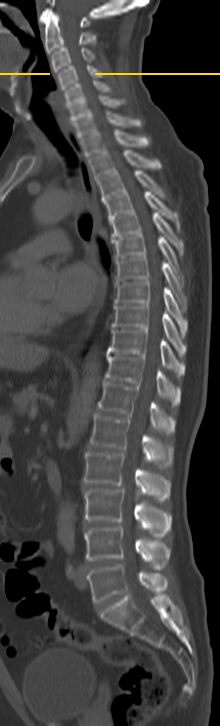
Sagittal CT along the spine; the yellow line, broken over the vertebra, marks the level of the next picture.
The line crosses the C4 vertebral body.
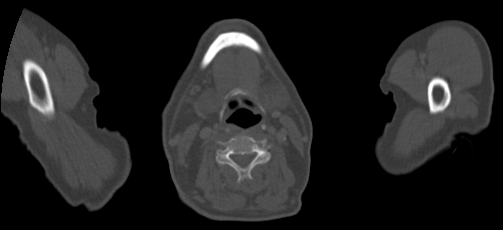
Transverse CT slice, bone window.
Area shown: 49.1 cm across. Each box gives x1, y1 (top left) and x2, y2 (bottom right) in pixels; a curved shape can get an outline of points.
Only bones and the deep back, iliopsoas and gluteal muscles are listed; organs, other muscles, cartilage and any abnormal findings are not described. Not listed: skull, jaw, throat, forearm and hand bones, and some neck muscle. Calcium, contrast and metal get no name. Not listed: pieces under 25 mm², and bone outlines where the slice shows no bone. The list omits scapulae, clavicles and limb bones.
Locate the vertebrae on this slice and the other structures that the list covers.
Structures:
- C4 vertebra: x1=215 y1=136 x2=270 y2=181